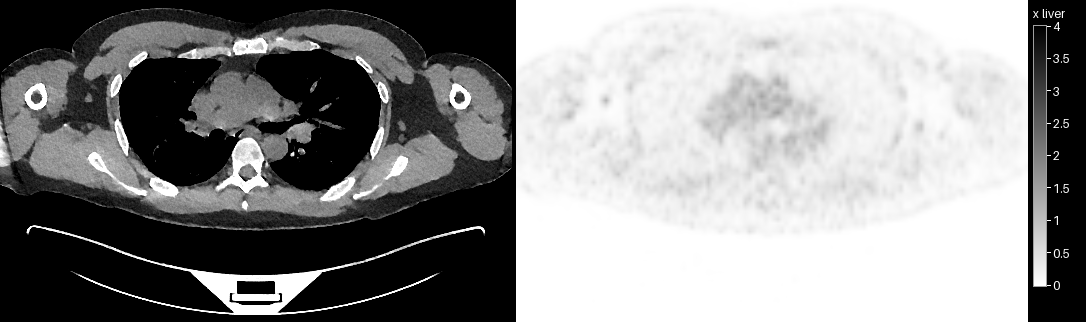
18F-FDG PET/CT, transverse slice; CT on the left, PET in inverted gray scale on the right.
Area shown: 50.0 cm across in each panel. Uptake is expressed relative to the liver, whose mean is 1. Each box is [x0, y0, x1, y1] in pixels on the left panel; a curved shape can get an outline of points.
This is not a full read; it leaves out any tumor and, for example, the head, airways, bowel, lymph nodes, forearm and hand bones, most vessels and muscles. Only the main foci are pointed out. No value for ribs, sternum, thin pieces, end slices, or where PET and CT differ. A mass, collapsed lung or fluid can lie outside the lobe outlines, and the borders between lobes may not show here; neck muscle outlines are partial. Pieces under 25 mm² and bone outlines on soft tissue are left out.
Thoracic level.
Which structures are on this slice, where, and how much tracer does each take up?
Left lower lobe, [272, 138, 364, 190], mean uptake 0.3 times the liver's. The right lower lobe is at [153, 138, 235, 186], mean uptake 0.3 times the liver's. Left upper lobe [256, 49, 380, 154]: mean uptake 0.2 times the liver's. Right upper lobe [120, 58, 220, 172]: mean uptake 0.2 times the liver's. Aorta, [212, 75, 241, 103] and [262, 135, 287, 160], mean uptake 0.9 times the liver's. Pulmonary artery [206, 76, 279, 127] and [298, 126, 310, 142]: mean uptake 1.0 times the liver's. Left deep back muscles [251, 190, 293, 209]: mean uptake 0.3 times the liver's. Right deep back muscles, [204, 187, 240, 207], mean uptake 0.3 times the liver's. Left humerus, [450, 84, 470, 109], mean uptake 0.2 times the liver's. Right humerus, [24, 84, 46, 109], mean uptake 0.2 times the liver's. Left scapula at outline 401,156 407,159 406,167 401,171 401,174 388,178 363,197 355,198 355,194 363,193 380,184 390,174 394,164. Right scapula at outline 92,153 97,153 100,156 106,169 118,181 129,187 145,191 145,195 132,192 105,172 93,167 89,161 89,155. Sternum: [232, 38, 267, 54]. The vertebra is at [232, 139, 263, 170] and [226, 176, 266, 193], mean uptake 0.7 times the liver's. Right ribs: [181, 50, 196, 58] and [129, 51, 146, 65] and [111, 74, 120, 95] and [114, 119, 126, 153] and [147, 177, 176, 195]. Left ribs at [308, 42, 317, 49] and [355, 56, 371, 72] and [377, 82, 387, 101] and [372, 125, 384, 156] and [323, 177, 356, 199].